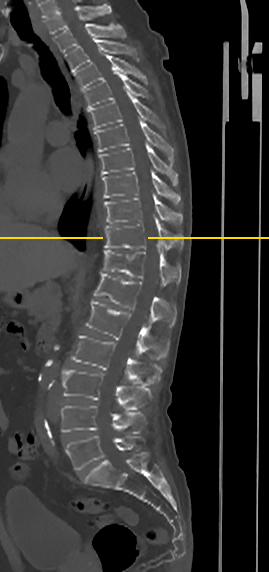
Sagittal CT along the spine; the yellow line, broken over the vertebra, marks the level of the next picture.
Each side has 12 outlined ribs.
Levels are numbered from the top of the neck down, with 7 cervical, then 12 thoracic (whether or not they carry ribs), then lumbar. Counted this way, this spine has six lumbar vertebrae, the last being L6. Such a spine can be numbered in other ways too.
The line runs through the body of T11.
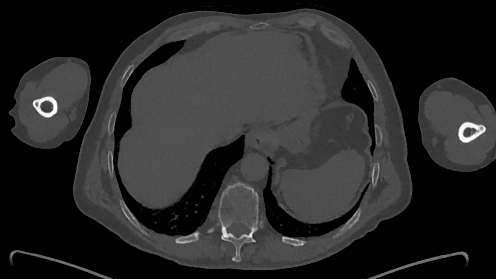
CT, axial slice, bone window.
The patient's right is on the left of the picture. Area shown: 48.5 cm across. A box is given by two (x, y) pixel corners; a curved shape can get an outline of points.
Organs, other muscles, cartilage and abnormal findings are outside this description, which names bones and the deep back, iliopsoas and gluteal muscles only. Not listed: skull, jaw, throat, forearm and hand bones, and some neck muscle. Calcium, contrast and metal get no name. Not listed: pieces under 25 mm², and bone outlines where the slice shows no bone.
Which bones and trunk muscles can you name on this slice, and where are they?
T11 vertebra: (217, 183)-(258, 262). The left 7th rib is at (367, 81)-(377, 100). The left 8th rib is at (375, 124)-(381, 145). The left 9th rib is at (372, 163)-(378, 186). Left 10th rib: (333, 207)-(360, 237). The left 11th rib is at (282, 237)-(306, 245). Right 7th rib at (121, 64)-(134, 85). Right 8th rib: (108, 112)-(115, 132). Right 9th rib: (107, 150)-(112, 176). Right 10th rib: (119, 200)-(146, 234). The right 11th rib is at (173, 233)-(199, 243). Sternum: (253, 23)-(266, 27). Left humerus at (458, 122)-(487, 142). The right humerus is at (33, 96)-(58, 118). The left deep back muscles are at (244, 240)-(300, 260). Right deep back muscles: (185, 240)-(232, 257).